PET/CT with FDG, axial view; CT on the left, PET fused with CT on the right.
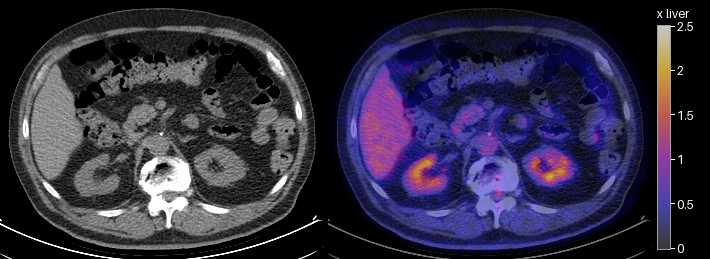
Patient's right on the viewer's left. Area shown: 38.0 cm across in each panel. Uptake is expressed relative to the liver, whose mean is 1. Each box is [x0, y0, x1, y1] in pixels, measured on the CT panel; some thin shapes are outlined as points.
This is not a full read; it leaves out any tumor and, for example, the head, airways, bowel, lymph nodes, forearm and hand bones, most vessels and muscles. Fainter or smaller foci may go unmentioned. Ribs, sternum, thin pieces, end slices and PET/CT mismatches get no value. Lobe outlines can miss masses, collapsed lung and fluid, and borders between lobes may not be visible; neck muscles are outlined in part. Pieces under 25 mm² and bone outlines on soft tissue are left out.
The slice passes through the abdomen.
Left adrenal at [178, 135, 196, 142]. Left kidney [195, 146, 245, 186]: about 1.2 x liver. The right kidney is at [74, 153, 119, 196], about 1.3 x liver. Liver, [31, 65, 82, 179], here 1.1 times the whole liver's mean. Pancreas, [129, 103, 155, 124], about 0.8 x liver. Aorta, [146, 133, 169, 155], about 0.8 x liver. IVC: [128, 133, 141, 143]. The left paraspinal muscles are at [174, 208, 245, 233], about 0.4 x liver. Right paraspinal muscles, [87, 212, 163, 235], about 0.5 x liver. Vertebrae (parts of two levels) at [141, 157, 189, 191] and [148, 192, 160, 215] and outline 180,198 182,198 183,206 181,209 176,208 172,211 169,218 170,226 167,227 165,211 159,209 155,213 155,205 159,201 170,203. Right ribs: [23, 119, 27, 136] and [43, 181, 58, 197] and [97, 210, 121, 215]. Left ribs: [296, 101, 301, 118] and [273, 176, 286, 192] and [203, 205, 228, 212].